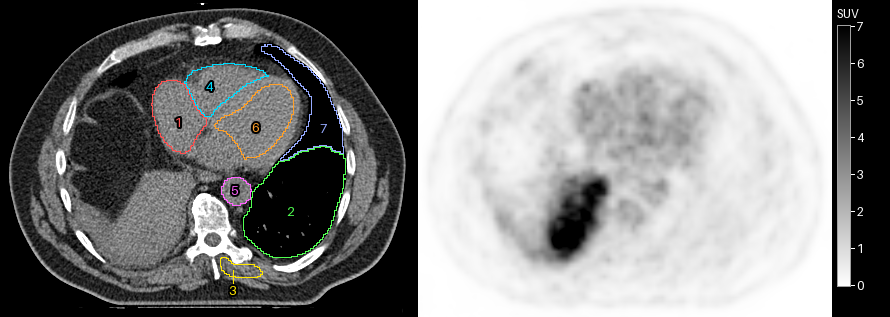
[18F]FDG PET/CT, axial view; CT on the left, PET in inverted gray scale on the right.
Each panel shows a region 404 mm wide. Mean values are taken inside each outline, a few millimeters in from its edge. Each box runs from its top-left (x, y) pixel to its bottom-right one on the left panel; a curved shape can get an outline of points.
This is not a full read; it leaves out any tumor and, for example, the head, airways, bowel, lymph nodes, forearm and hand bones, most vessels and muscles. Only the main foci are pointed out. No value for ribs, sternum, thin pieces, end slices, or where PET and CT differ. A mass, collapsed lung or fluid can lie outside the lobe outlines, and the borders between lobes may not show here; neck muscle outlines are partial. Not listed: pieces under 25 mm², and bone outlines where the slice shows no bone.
Thoracic level.
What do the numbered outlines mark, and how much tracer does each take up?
1: right atrium, mean SUV 2.3
2: lower lobe of the left lung
3: left paraspinal muscles, mean SUV 0.7
4: right ventricle, mean SUV 1.9
5: aorta, mean SUV 2.2
6: left ventricle, mean SUV 2.3
7: upper lobe of the left lung, mean SUV 0.5
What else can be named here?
Heart muscle: outline (269, 75) (294, 81) (302, 97) (302, 122) (287, 150) (270, 165) (254, 168) (244, 160) (265, 154) (283, 136) (291, 122) (294, 114) (291, 90) (282, 83) (269, 83) (257, 89) (240, 108) (224, 114) (214, 123) (211, 117) (221, 104) (247, 84); mean SUV 1.6
Left atrium: (197, 129) to (243, 166); mean SUV 2.3
Right paraspinal muscles: (166, 257) to (210, 283); mean SUV 0.6
Sternum: (194, 28) to (220, 45)
Vertebrae (parts of two levels): (187, 194) to (246, 262) and (214, 261) to (219, 277); mean SUV 1.9
Right ribs: (100, 52) to (119, 69) and (64, 98) to (76, 131) and (57, 151) to (65, 173) and (61, 189) to (69, 210) and (75, 231) to (102, 260)
Left ribs: (291, 49) to (323, 82) and (337, 106) to (348, 133) and (348, 149) to (354, 173) and (338, 192) to (348, 222) and outline (321, 246) (325, 246) (322, 253) (297, 270) (278, 270) (275, 266) (290, 266) and (243, 249) to (251, 259)
Increased uptake in the chest, right of the midline covers (128, 176) to (189, 260) (peak above the display maximum of SUV 7).